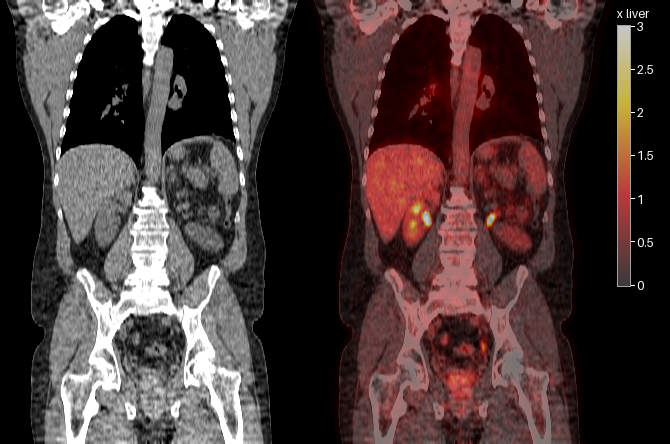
PET/CT with FDG, coronal view; left: CT; right: fused PET/CT.
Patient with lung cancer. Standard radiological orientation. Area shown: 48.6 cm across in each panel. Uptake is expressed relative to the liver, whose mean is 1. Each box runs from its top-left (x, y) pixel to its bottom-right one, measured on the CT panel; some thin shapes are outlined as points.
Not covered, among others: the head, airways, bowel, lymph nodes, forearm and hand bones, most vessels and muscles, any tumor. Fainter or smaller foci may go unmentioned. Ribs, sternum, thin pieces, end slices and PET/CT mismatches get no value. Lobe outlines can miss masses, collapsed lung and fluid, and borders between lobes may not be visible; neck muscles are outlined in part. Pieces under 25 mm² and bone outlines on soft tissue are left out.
The plane lies in the back part of the trunk.
Left adrenal gland at (170, 166) to (176, 180). Right adrenal gland: (127, 178) to (133, 187). Left kidney at (177, 188) to (187, 196) and (199, 206) to (202, 215). Right kidney, (94, 191) to (132, 246), mean uptake 1.4 times the liver's. The liver is at (59, 144) to (132, 243), here 1.1 times the whole liver's mean. Left lower lobe (161, 91) to (234, 152) and (171, 72) to (174, 83): mean uptake 0.3 times the liver's. Right lower lobe, (61, 72) to (143, 165), mean uptake 0.3 times the liver's. Left upper lobe, (161, 16) to (227, 99), mean uptake 0.3 times the liver's. The right upper lobe is at (73, 16) to (142, 90), mean uptake 0.3 times the liver's. Pancreas (187, 169) to (207, 187): mean uptake 0.5 times the liver's. Spleen, outline (200, 134) (209, 134) (209, 137) (213, 138) (214, 141) (221, 141) (226, 149) (229, 150) (230, 155) (233, 156) (233, 162) (236, 166) (237, 190) (232, 196) (229, 196) (228, 193) (220, 193) (218, 190) (218, 172) (210, 162) (210, 150) (213, 144) (209, 140) (191, 140) (190, 143) (182, 143) (181, 146) (174, 146) (171, 149) (177, 141) (186, 141) (187, 138) (199, 138), mean uptake 0.7 times the liver's. Stomach at (168, 147) to (185, 158). Aorta, (144, 47) to (173, 180), mean uptake 0.7 times the liver's. The pulmonary artery is at (177, 75) to (185, 90). The left gluteus medius is at (212, 278) to (247, 365), mean uptake 0.2 times the liver's. Right gluteus medius (51, 281) to (87, 377): mean uptake 0.3 times the liver's. Left gluteus minimus, outline (205, 316) (212, 316) (214, 319) (217, 337) (230, 359) (233, 360) (233, 365) (225, 365) (221, 356) (215, 352) (210, 338) (205, 334), mean uptake 0.2 times the liver's. Right gluteus minimus, outline (92, 322) (95, 328) (95, 337) (88, 359) (85, 360) (83, 365) (78, 365) (74, 371) (67, 371) (69, 366) (72, 365) (78, 350) (85, 343), mean uptake 0.3 times the liver's. Left iliopsoas (168, 219) to (204, 305): mean uptake 0.3 times the liver's. Right psoas, (105, 219) to (130, 280), mean uptake 0.2 times the liver's. Right iliopsoas at (94, 278) to (108, 299). Left ilium and acetabulum outline (212, 266) (217, 266) (219, 269) (219, 277) (214, 285) (214, 290) (211, 291) (208, 302) (201, 310) (200, 324) (214, 350) (214, 355) (212, 359) (204, 359) (203, 362) (199, 362) (195, 368) (191, 366) (190, 374) (195, 375) (198, 384) (188, 384) (185, 387) (183, 378) (188, 341) (182, 319) (185, 315) (185, 306) (187, 306) (188, 310) (196, 310) (201, 300) (207, 296) (207, 291) (209, 290) (208, 278): mean uptake 0.3 times the liver's. Left inferior pubic (ischiopubic) ramus and ischium: (170, 400) to (179, 418). Right ilium and acetabulum outline (80, 269) (85, 269) (90, 275) (93, 281) (93, 296) (95, 299) (99, 303) (110, 303) (109, 318) (115, 325) (110, 346) (118, 369) (118, 390) (115, 387) (106, 390) (104, 387) (106, 372) (99, 365) (91, 365) (89, 362) (89, 356) (97, 340) (98, 322) (84, 285) (81, 284) (77, 277) (77, 272): mean uptake 0.4 times the liver's. Right inferior pubic (ischiopubic) ramus and ischium: (125, 403) to (135, 418). The sacrum is at (111, 291) to (175, 327) and (177, 310) to (181, 318), mean uptake 0.6 times the liver's. Left clavicle at (204, 0) to (214, 5). Right clavicle: (89, 0) to (102, 8). Left femur, (193, 356) to (242, 443), mean uptake 0.3 times the liver's. Right femur, (61, 366) to (107, 443), mean uptake 0.3 times the liver's. The left humerus is at (239, 0) to (269, 18), mean uptake 0.1 times the liver's. Right humerus, (42, 0) to (67, 18), mean uptake 0.3 times the liver's. Left scapula, (236, 6) to (252, 27) and (218, 0) to (230, 8), mean uptake 0.4 times the liver's. Right scapula (51, 0) to (89, 33): mean uptake 0.5 times the liver's. Vertebrae (parts of 10 levels) (133, 0) to (150, 8) and (158, 0) to (179, 8) and (141, 9) to (162, 33) and (143, 34) to (159, 46) and (144, 47) to (155, 62) and (147, 63) to (150, 65) and (139, 188) to (162, 205) and (135, 209) to (167, 227) and (131, 231) to (167, 252) and (132, 253) to (165, 271) and (125, 272) to (168, 290): mean uptake 0.6 times the liver's. Right ribs: (126, 9) to (140, 21) and (94, 19) to (106, 27) and (84, 34) to (90, 43) and (75, 53) to (80, 62) and (70, 72) to (76, 80) and (67, 91) to (72, 99) and (64, 109) to (69, 118) and (60, 125) to (64, 137) and (56, 147) to (60, 158) and (54, 175) to (57, 183) and (58, 209) to (61, 218). Left ribs at (163, 19) to (169, 24) and (204, 25) to (214, 33) and (217, 41) to (222, 49) and (221, 56) to (227, 65) and (226, 75) to (230, 83) and (229, 94) to (233, 102) and (231, 109) to (236, 121) and (234, 128) to (238, 140) and (237, 147) to (241, 158) and (240, 172) to (244, 183) and (235, 213) to (239, 221).
Increased uptake in or close to the right kidney lies at (104, 222) to (106, 224), (105, 206) to (110, 212) and (115, 213) to (123, 224); highest among them: peak over 3 x liver, where the scale ends.
There is also increased uptake at (179, 216) to (186, 224) (peak over 3 x liver, where the scale ends).